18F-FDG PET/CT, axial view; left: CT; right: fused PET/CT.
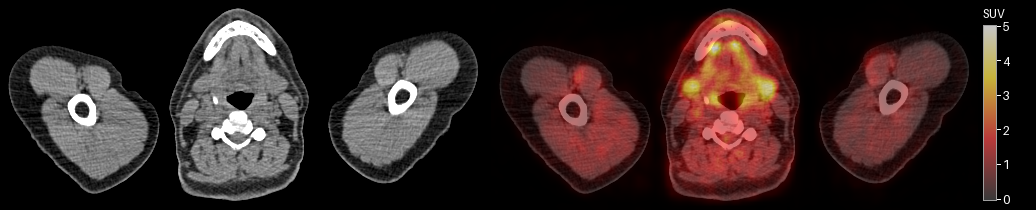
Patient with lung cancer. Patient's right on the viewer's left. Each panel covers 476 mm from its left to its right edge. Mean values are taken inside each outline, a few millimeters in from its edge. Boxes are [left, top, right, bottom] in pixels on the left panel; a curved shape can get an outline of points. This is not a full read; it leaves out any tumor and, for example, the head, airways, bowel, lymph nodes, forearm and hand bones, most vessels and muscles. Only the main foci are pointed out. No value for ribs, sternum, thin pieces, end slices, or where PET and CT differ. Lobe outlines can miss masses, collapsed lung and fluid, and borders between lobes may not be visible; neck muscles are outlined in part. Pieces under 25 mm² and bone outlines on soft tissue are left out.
Level of the middle cervical spine.
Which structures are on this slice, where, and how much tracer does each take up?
The left humerus is at [388, 80, 416, 114], mean SUV 0.7. Right humerus [68, 94, 95, 126]: mean SUV 0.8. Cervical vertebrae (parts of two levels): [230, 112, 246, 121] and outline 225,119 233,127 233,132 222,130 222,134 226,136 227,140 238,145 249,139 246,144 239,148 234,148 221,137 214,138 211,135 213,129 222,129 and [242, 121, 252, 132] and [253, 129, 264, 135] and [254, 135, 264, 140].
Focal uptake at the level of the middle of the neck, over 4 cm in front of the spine, at [220, 45, 227, 52]: peak above the display maximum of SUV 5. A focus of increased uptake lies at the level of the middle of the neck, left of the midline, in front of the spine, at [271, 84, 280, 94]; SUV up to 4.5 here.